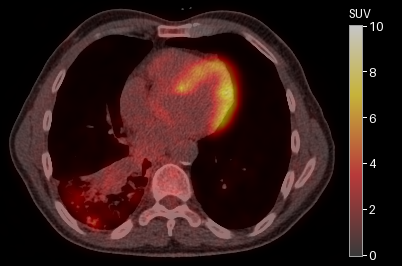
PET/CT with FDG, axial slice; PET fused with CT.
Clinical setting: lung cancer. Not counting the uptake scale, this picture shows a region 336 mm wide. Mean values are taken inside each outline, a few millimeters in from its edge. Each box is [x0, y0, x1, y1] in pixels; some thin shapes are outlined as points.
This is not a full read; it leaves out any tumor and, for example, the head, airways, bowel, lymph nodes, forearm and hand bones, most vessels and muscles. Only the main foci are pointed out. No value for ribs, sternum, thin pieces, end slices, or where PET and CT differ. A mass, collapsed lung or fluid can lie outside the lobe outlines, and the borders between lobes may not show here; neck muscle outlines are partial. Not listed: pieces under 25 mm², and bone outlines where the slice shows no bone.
Chest.
Anatomy and uptake:
- Left lower lobe: [192, 110, 290, 227]; SUVmean 0.5
- Right lower lobe: [63, 201, 136, 230] and [60, 162, 110, 174] and [138, 171, 147, 181] and [120, 148, 127, 157]
- Right middle lobe: [49, 41, 150, 178]; SUVmean 0.5
- Left upper lobe: outline 226,33 244,38 273,64 288,110 269,110 230,132 220,133 232,120 239,101 233,67 216,52 174,46 168,41 210,38; SUVmean 0.5
- Right upper lobe: [80, 36, 142, 55]
- Myocardium: outline 217,59 227,62 233,70 236,98 225,120 209,130 203,124 214,117 226,98 223,74 212,69 193,90 183,92 177,87 200,65; SUVmean 5.7
- Left atrium: [135, 110, 202, 152]; SUVmean 1.9
- Right atrium: [117, 73, 148, 126]; SUVmean 1.5
- Left ventricle: [174, 70, 225, 123]; SUVmean 2.5
- Right ventricle: [148, 48, 207, 86]; SUVmean 2.2
- Aorta: [171, 141, 199, 164] and [149, 91, 168, 107]; SUVmean 1.3
- Left deep back muscles: [175, 221, 213, 243]; SUVmean 0.8
- Right deep back muscles: [129, 219, 165, 241]; SUVmean 0.9
- Left scapula: [295, 158, 314, 187]
- Sternum: [157, 24, 192, 36]
- Vertebrae (parts of two levels): [138, 164, 199, 226] and [168, 219, 174, 234]; SUVmean 2.3
- Right ribs: [52, 71, 63, 92] and [43, 111, 51, 130] and [43, 153, 51, 180] and [57, 202, 85, 234] and [112, 219, 133, 237]
- Left ribs: [251, 39, 276, 63] and [286, 90, 294, 112] and [291, 131, 297, 152] and [282, 173, 293, 198] and [248, 215, 273, 235] and [202, 218, 228, 237]
A focus of increased uptake lies in the right lower lobe, at [85, 214, 100, 228]; peak SUV 4.1 in this picture.